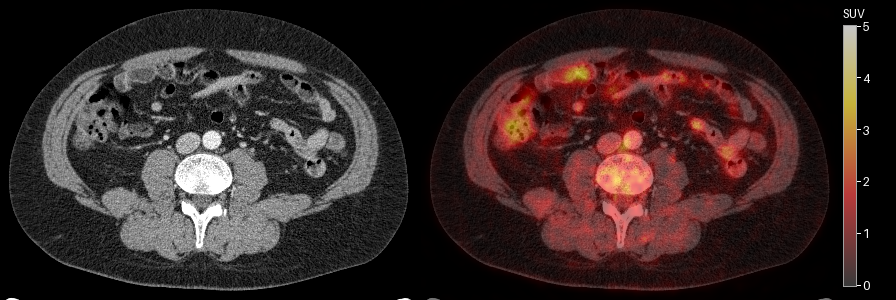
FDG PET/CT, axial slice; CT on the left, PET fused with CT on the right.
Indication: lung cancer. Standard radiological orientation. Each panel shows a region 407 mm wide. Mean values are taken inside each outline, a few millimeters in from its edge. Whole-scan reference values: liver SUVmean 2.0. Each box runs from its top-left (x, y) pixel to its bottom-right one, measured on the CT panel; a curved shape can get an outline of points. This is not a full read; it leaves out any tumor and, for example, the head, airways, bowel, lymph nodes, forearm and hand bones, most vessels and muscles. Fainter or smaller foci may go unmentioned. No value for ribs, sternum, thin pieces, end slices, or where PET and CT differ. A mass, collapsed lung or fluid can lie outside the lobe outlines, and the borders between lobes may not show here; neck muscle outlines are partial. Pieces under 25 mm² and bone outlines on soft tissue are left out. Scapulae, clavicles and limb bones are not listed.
Abdominal level.
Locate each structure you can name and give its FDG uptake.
The aorta is at (203, 131) to (220, 148), SUVmean 2.0, similar to the liver. Inferior vena cava, (176, 132) to (198, 153), SUVmean 1.5, below the liver. Left deep back muscles, (209, 209) to (275, 257), SUVmean 0.9. The right deep back muscles are at (124, 212) to (192, 256), SUVmean 1.0. Left psoas, (230, 151) to (265, 197), SUVmean 0.8. Right psoas (144, 151) to (175, 197): SUVmean 1.1. Vertebra, (175, 154) to (231, 193) and outline (183, 201) (198, 214) (203, 214) (212, 206) (220, 206) (220, 214) (210, 217) (206, 223) (200, 247) (196, 247) (195, 223) (189, 214) (184, 213), SUVmean 2.0.